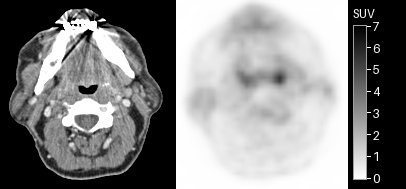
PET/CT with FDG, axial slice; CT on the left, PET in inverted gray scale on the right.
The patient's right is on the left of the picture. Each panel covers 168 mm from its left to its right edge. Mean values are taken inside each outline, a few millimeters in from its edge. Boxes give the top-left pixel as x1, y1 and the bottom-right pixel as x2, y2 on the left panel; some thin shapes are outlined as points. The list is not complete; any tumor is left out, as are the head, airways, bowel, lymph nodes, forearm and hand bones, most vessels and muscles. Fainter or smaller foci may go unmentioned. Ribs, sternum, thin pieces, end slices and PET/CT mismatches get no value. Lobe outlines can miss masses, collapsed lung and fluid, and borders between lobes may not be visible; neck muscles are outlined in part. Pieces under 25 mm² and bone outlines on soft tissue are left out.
Level of the upper cervical spine.
| Structure | Location |
|---|---|
| cervical vertebra | x1=63 y1=99 x2=115 y2=130 |
Focal uptake at the level of the upper neck, near the midline, in front of the spine, at x1=61 y1=68 x2=111 y2=87: peak SUV 5.5 in this picture. There is a focus of increased uptake at the level of the upper neck, over 4 cm in front of the spine, near the midline (peak SUV 3.1 in this picture), at x1=76 y1=21 x2=91 y2=28.